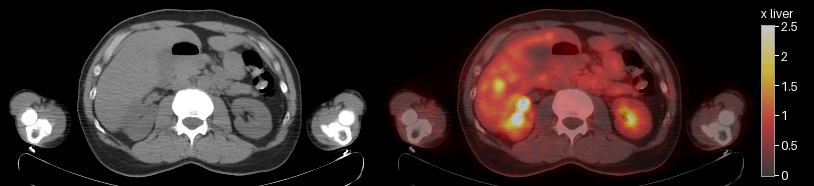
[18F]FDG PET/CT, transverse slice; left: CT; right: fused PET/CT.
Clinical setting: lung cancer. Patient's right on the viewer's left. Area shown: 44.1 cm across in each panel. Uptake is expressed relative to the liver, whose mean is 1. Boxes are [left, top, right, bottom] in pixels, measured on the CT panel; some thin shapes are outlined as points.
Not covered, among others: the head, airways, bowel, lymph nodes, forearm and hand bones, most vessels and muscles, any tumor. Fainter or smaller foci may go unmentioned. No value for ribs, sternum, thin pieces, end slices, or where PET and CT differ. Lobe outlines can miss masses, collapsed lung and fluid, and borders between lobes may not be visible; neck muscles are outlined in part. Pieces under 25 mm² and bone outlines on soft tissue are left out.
Abdominal level.
[{"structure": "gallbladder", "location": "[157, 51, 170, 65]"}, {"structure": "left kidney", "location": "[234, 98, 271, 138]", "uptake": "mean uptake 0.9 times the liver's"}, {"structure": "right kidney", "location": "[124, 103, 153, 139]", "uptake": "mean uptake 1.8 times the liver's"}, {"structure": "liver", "location": "[94, 27, 199, 131] and [207, 34, 244, 51]", "uptake": "mean uptake on this slice 0.9 times the whole liver's mean"}, {"structure": "pancreas", "location": "[174, 56, 203, 75]", "uptake": "mean uptake 0.6 times the liver's"}, {"structure": "stomach", "location": "[223, 52, 246, 79]", "uptake": "mean uptake 0.8 times the liver's"}, {"structure": "aorta", "location": "[197, 76, 210, 88]"}, {"structure": "inferior vena cava", "location": "[171, 77, 187, 88]"}, {"structure": "left deep back muscles", "location": "[195, 134, 246, 162]", "uptake": "mean uptake 0.3 times the liver's"}, {"structure": "right deep back muscles", "location": "[135, 135, 188, 161]", "uptake": "mean uptake 0.3 times the liver's"}, {"structure": "left psoas", "location": "[213, 99, 229, 127]", "uptake": "mean uptake 0.2 times the liver's"}, {"structure": "right psoas", "location": "[156, 98, 171, 126]", "uptake": "mean uptake 0.2 times the liver's"}, {"structure": "left humerus", "location": "[322, 113, 343, 135]"}, {"structure": "vertebra", "location": "[172, 90, 212, 143]"}, {"structure": "right ribs", "location": "[94, 68, 97, 74] and [90, 88, 95, 98] and [95, 121, 103, 132]"}, {"structure": "left ribs", "location": "[281, 83, 286, 91] and [284, 113, 289, 122]"}]
Increased uptake in or close to the left kidney lies at [248, 114, 253, 122]; peak uptake 2.3 times the liver's mean. On PET there is increased uptake at [130, 98, 148, 125], in or next to the right kidney (peak over 2.5 x liver, where the scale ends).